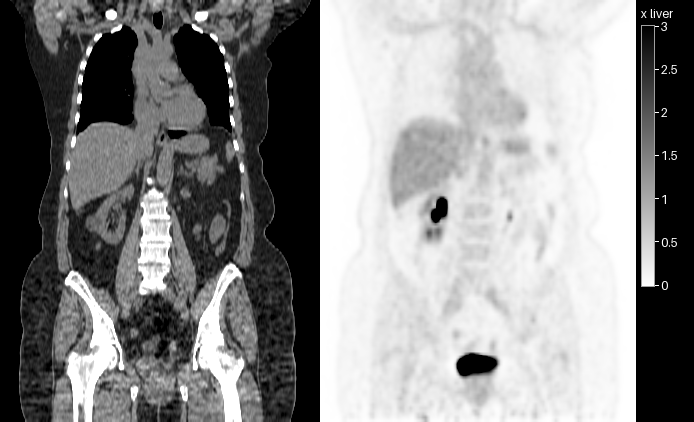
FDG PET/CT, coronal view; CT on the left, PET in inverted gray scale on the right.
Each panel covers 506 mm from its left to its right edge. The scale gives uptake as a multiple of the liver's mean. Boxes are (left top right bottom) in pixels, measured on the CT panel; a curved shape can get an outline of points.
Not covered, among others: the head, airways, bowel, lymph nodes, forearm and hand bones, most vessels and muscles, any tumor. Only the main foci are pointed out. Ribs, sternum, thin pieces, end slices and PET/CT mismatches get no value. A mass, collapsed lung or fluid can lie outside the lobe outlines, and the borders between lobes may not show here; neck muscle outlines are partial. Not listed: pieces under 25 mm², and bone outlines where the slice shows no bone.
The plane lies in the middle of the trunk.
Left adrenal gland: (178 166 189 177). Right adrenal gland at (132 163 141 174). The urinary bladder is at (136 356 176 371), peak above 3 times the liver's mean, the top of the scale. The right kidney is at outline 128,184 132,184 133,188 130,199 127,196 120,196 110,206 105,216 107,230 111,231 112,234 115,233 118,227 118,219 124,216 124,233 119,243 106,243 100,233 91,230 88,219 91,219 98,212 104,200 107,200 111,194 117,194 123,188 127,188, mean uptake 0.9 times the liver's. Liver (69 122 138 208) and (147 147 152 155): here 1.0 times the whole liver's mean. Left lower lobe: (210 113 231 130) and (169 131 184 137). The right lower lobe is at (76 103 132 130), mean uptake 0.3 times the liver's. Right middle lobe, (81 81 133 112), mean uptake 0.2 times the liver's. Left upper lobe, (173 25 228 115), mean uptake 0.2 times the liver's. Right upper lobe, (82 28 137 87), mean uptake 0.2 times the liver's. The pancreas is at (191 156 221 180), mean uptake 0.4 times the liver's. Spleen at (226 144 234 162). The stomach is at (173 134 209 155), mean uptake 0.9 times the liver's. Myocardium: outline 174,88 192,88 197,96 203,100 206,112 203,121 197,127 190,127 189,130 174,130 173,127 168,127 168,119 172,125 190,125 191,122 199,118 200,112 198,103 192,96 189,96 188,93 174,93. Left atrium: (163 103 170 118). The right atrium is at (134 91 159 124), mean uptake 0.8 times the liver's. Left ventricle (166 94 199 124): mean uptake 0.8 times the liver's. The aorta is at (144 44 172 96) and (156 150 171 183), mean uptake 0.7 times the liver's. Left iliac vein: outline 165,281 167,281 168,287 171,288 175,296 179,297 186,306 187,321 182,318 178,306 171,299 166,299 163,296 167,287. The right iliac vein is at outline 136,278 139,278 139,280 138,287 136,288 135,302 133,302 128,309 126,318 122,318 123,306 128,302 131,296. Inferior vena cava (135 122 157 162): mean uptake 0.9 times the liver's. Portal and splenic vein: (186 163 192 168). Pulmonary artery, (158 63 177 80), mean uptake 0.7 times the liver's. The left gluteus medius is at (229 278 254 349), mean uptake 0.2 times the liver's. Right gluteus medius (54 288 79 358): mean uptake 0.3 times the liver's. Left gluteus minimus outline 220,303 226,303 226,324 228,333 231,334 232,340 237,347 235,352 232,352 225,340 218,321: mean uptake 0.3 times the liver's. Right gluteus minimus (74 300 92 352): mean uptake 0.3 times the liver's. Left iliopsoas, outline 172,213 193,269 192,299 195,300 199,296 209,278 216,278 214,293 201,318 194,318 191,315 189,303 185,302 177,293 172,271 174,246 172,233 174,219, mean uptake 0.2 times the liver's. Right iliopsoas, outline 136,213 138,213 138,258 133,293 126,305 119,306 118,312 112,321 92,296 91,288 98,288 99,291 105,291 113,300 117,299 117,269 120,265 122,250 131,222, mean uptake 0.3 times the liver's. The left ilium and acetabulum are at outline 230,263 238,269 240,277 237,274 230,281 218,303 217,321 220,333 223,334 223,343 213,343 212,346 204,349 201,355 198,356 196,368 193,368 194,347 200,319 207,306 212,302 219,278, mean uptake 0.4 times the liver's. Left inferior pubic (ischiopubic) ramus at (180 384 187 399). Right ilium and acetabulum outline 70,272 77,272 80,275 95,302 104,309 105,315 112,322 115,337 121,350 121,365 123,368 119,368 119,363 115,362 113,353 109,352 108,349 92,346 94,328 91,309 86,300 76,290 73,290 69,283 65,283 65,278: mean uptake 0.5 times the liver's. Right inferior pubic (ischiopubic) ramus at (131 384 137 399). Left clavicle: (196 13 206 21). The right clavicle is at (106 13 115 18). Left femur, (199 344 243 421), mean uptake 0.2 times the liver's. The right femur is at (67 344 116 421), mean uptake 0.4 times the liver's. Vertebrae (parts of five levels), (145 191 161 196) and (142 200 168 221) and (142 222 171 240) and (138 244 169 262) and (139 266 168 287), mean uptake 0.5 times the liver's. Right ribs: (111 25 120 33) and (95 34 100 40) and (87 47 91 55) and (81 63 85 68) and (78 75 82 83) and (77 94 80 102) and (76 113 78 124) and (71 138 75 146) and (66 159 69 168) and (65 188 66 196). The left ribs are at (192 25 201 33) and (210 34 217 40) and (219 47 224 52) and (225 63 229 71) and (229 78 231 87) and (229 97 232 105) and (230 116 234 127) and (234 141 237 149) and (240 163 243 171).
On PET there is increased uptake at (111 197 127 221), in or next to the right kidney (peak above 3 times the liver's mean, the top of the scale).